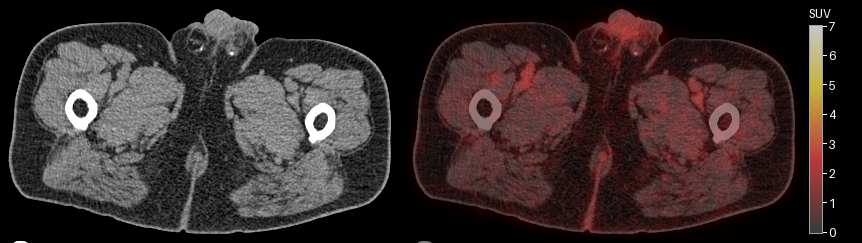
FDG PET/CT, axial view; left: CT; right: fused PET/CT.
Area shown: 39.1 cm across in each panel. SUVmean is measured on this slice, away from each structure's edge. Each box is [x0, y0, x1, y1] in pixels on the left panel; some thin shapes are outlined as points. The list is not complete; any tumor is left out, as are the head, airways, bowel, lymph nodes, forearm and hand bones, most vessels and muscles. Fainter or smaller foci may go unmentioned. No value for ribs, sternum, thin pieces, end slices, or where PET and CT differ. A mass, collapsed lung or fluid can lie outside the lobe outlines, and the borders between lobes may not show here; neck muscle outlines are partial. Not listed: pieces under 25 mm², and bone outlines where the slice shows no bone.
Upper thighs.
Outlined structures:
Left gluteus maximus: [236, 152, 338, 213]; SUVmean about 0.7
Right gluteus maximus: [51, 143, 144, 202]; SUVmean about 0.6
Left femur: [305, 102, 335, 141]; SUVmean about 0.9
Right femur: [65, 89, 96, 129]; SUVmean about 0.6